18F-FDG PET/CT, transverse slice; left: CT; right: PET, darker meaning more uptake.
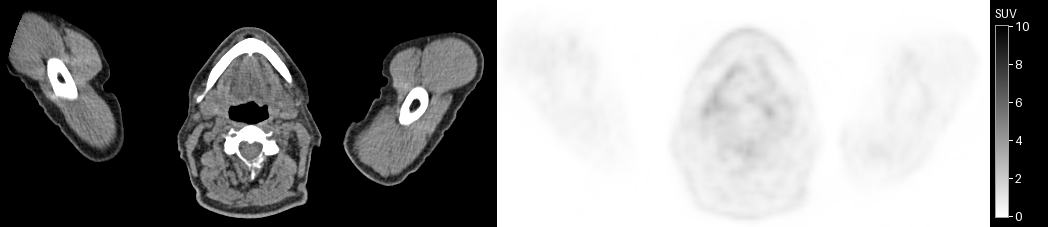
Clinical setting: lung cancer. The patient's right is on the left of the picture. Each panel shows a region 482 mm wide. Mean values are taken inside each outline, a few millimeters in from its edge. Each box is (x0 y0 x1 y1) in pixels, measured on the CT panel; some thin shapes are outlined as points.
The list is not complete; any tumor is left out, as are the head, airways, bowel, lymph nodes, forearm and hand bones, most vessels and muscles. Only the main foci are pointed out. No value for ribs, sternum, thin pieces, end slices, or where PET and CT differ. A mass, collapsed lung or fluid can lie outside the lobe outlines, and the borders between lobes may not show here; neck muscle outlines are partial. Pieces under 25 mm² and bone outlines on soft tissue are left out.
Level of the upper cervical spine.
| Structure | Location | Uptake |
|---|---|---|
| left humerus | (399 87 427 125) | mean SUV 0.4 |
| right humerus | (47 58 77 99) | mean SUV 0.5 |
| cervical vertebrae (parts of two levels) | (224 126 277 155) and (247 159 263 167) | mean SUV 1.3 |